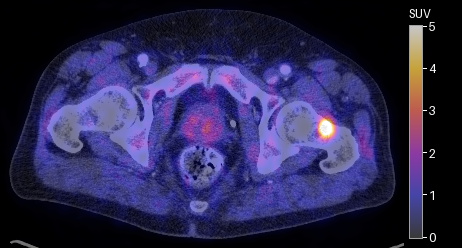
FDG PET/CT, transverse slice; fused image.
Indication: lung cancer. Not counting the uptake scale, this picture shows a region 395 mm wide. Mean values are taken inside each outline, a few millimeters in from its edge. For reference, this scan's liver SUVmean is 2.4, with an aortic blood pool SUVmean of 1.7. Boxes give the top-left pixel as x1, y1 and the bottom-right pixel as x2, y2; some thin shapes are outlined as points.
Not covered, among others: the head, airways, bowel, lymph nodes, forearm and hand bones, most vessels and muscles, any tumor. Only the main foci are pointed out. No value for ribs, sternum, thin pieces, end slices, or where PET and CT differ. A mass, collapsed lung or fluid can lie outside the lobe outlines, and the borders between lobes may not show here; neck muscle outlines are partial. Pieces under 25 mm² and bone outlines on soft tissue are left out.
Pelvis.
Anatomy and uptake:
- Left femoral artery: x1=280 y1=64 x2=290 y2=74
- Right femoral artery: x1=138 y1=53 x2=147 y2=65
- Left femoral vein: x1=264 y1=67 x2=279 y2=83
- Right femoral vein: x1=144 y1=61 x2=156 y2=72
- Left gluteus maximus: x1=226 y1=172 x2=367 y2=220; SUVmean 0.9
- Right gluteus maximus: x1=38 y1=152 x2=170 y2=214; SUVmean 0.8
- Left iliopsoas: x1=294 y1=76 x2=334 y2=115; SUVmean 1.1
- Right iliopsoas: x1=98 y1=61 x2=130 y2=78; SUVmean 1.0
- Left acetabulum, ischium and pubic bone: outline 223,66 234,67 264,92 282,98 267,125 269,129 274,127 275,132 277,130 299,149 296,154 284,158 273,171 261,174 257,169 260,154 258,126 263,115 260,99 252,97 250,102 244,103 225,86 211,83 212,73; SUVmean 1.2
- Right acetabulum, ischium and pubic bone: outline 184,64 197,64 205,70 205,82 197,80 174,95 158,92 154,96 151,101 153,117 147,136 148,166 143,166 114,142 111,135 133,126 137,119 140,121 144,117 143,104 132,87 154,83; SUVmean 1.2
- Coccyx or lowest sacrum: x1=191 y1=201 x2=207 y2=211
- Left femur: x1=275 y1=100 x2=358 y2=173; SUVmean 0.6 outside the focus
- Right femur: x1=47 y1=85 x2=136 y2=152; SUVmean 0.6
A focus of increased uptake lies in the left femur, at x1=319 y1=120 x2=332 y2=136; peak above SUV 5, the top of the scale.